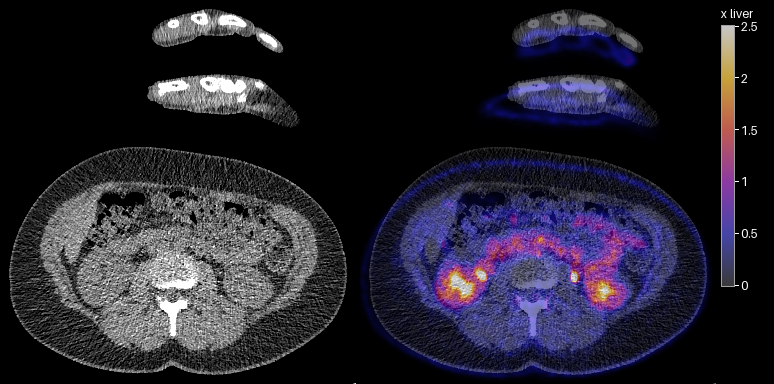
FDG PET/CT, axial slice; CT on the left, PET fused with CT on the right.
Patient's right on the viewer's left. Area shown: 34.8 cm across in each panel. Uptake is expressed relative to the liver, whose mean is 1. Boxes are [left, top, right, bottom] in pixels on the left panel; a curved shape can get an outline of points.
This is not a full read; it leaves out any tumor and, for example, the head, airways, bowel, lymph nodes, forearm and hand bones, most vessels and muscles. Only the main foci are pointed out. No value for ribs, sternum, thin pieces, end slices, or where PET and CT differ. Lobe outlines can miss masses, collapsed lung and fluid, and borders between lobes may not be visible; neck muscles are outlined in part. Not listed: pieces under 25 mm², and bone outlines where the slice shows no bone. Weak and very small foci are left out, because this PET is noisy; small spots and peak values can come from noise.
The slice passes through the abdomen.
On this slice:
- Left kidney: [220, 265, 273, 309]; mean uptake 1.3 times the liver's
- Right kidney: [78, 251, 127, 306]; mean uptake 1.7 times the liver's
- Liver: [64, 193, 100, 266]
- Pancreas: [141, 230, 153, 235]
- Aorta: [173, 241, 184, 250]
- Inferior vena cava: [147, 241, 167, 253]
- Left deep back muscles: [180, 308, 239, 348]; mean uptake 0.3 times the liver's
- Right deep back muscles: [104, 308, 168, 347]; mean uptake 0.3 times the liver's
- Left psoas: [200, 265, 216, 297]
- Right psoas: [131, 263, 146, 297]; mean uptake 0.3 times the liver's
- Vertebra: [164, 280, 193, 287] and outline 179,300 184,301 185,305 176,312 174,334 171,334 169,314 160,307 160,303 168,302 172,305
Increased uptake in or close to the left kidney lies at [239, 282, 249, 299]; peak above 2.5 times the liver's mean, the top of the scale. On PET there is increased uptake at [90, 272, 112, 295] and [116, 270, 125, 279], in or next to the right kidney (highest among them: peak above 2.5 times the liver's mean, the top of the scale).
Focal uptake over the left psoas, at [211, 272, 217, 281]: peak above 2.5 times the liver's mean, the top of the scale.